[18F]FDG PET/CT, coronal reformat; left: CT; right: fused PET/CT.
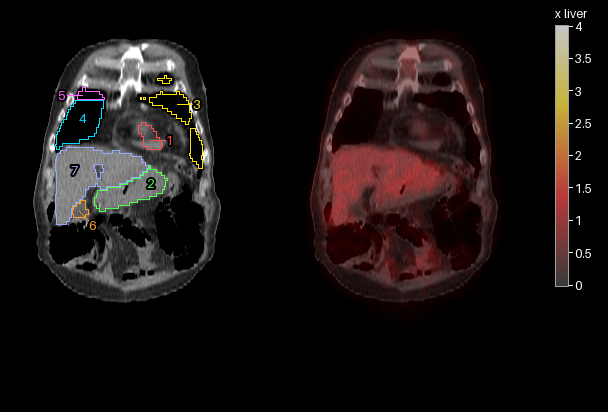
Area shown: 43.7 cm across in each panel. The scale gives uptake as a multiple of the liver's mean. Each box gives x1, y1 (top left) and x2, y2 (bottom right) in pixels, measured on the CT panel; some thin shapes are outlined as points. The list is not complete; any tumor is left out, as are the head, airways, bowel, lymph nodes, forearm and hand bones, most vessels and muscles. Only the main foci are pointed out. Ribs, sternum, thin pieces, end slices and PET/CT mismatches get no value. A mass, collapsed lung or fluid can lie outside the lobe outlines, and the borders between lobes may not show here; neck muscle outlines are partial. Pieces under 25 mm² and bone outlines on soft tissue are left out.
The plane lies in the front part of the trunk.
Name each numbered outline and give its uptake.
1: right ventricle
2: stomach, mean uptake 0.7 times the liver's
3: left upper lobe, mean uptake 0.2 times the liver's
4: right middle lobe, mean uptake 0.1 times the liver's
5: right upper lobe
6: gallbladder, mean uptake 0.3 times the liver's
7: liver, mean uptake on this slice 0.9 times the whole liver's mean
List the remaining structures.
Sternum: x1=119 y1=47 x2=142 y2=102
Right ribs: x1=79 y1=78 x2=85 y2=83 and x1=67 y1=94 x2=73 y2=105 and x1=59 y1=112 x2=64 y2=121 and x1=49 y1=134 x2=54 y2=149
Left ribs: x1=168 y1=59 x2=173 y2=71 and x1=176 y1=81 x2=184 y2=90 and x1=190 y1=103 x2=196 y2=114 and x1=196 y1=122 x2=202 y2=133 and x1=203 y1=150 x2=208 y2=161